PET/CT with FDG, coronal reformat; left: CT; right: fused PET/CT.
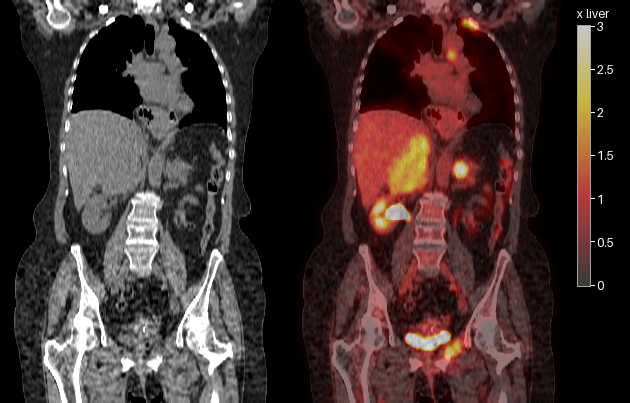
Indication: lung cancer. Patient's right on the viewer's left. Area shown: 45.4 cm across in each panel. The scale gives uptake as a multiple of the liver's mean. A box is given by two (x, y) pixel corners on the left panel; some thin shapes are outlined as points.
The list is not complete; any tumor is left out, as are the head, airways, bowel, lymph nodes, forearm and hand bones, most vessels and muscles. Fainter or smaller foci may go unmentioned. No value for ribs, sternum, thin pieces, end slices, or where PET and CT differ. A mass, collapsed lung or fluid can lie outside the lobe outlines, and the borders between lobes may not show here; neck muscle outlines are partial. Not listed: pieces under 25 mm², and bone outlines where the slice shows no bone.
The plane lies in the middle of the trunk.
Urinary bladder, (119, 334)-(136, 343) and (149, 331)-(159, 343), peak over 3 x liver, where the scale ends. Right kidney (81, 194)-(110, 233): mean uptake 1.9 times the liver's. The liver is at (65, 109)-(142, 208), here 1.1 times the whole liver's mean. Left lower lobe: (179, 103)-(225, 130). Right lower lobe: (100, 87)-(141, 118). Right middle lobe: (114, 69)-(134, 90). The left upper lobe is at (169, 19)-(224, 105), mean uptake 0.3 times the liver's. Right upper lobe, (86, 16)-(144, 68), mean uptake 0.3 times the liver's. Pancreas (169, 159)-(191, 177): no mean, as the focus overlaps it. Spleen: (211, 144)-(224, 165). Myocardium at (175, 97)-(192, 115). Left atrium (141, 75)-(176, 102): mean uptake 0.7 times the liver's. Aorta, (148, 153)-(164, 186) and (157, 34)-(175, 49), mean uptake 0.8 times the liver's. The left iliac vein is at (152, 262)-(164, 277) and (171, 294)-(178, 311). Right iliac vein at (111, 262)-(128, 296). Inferior vena cava at (131, 175)-(138, 186) and (138, 128)-(141, 133). The pulmonary artery is at (130, 62)-(161, 74) and (165, 56)-(178, 68), mean uptake 0.8 times the liver's. The left gluteus medius is at (217, 266)-(238, 336), mean uptake 0.2 times the liver's. The right gluteus medius is at (46, 253)-(74, 340), mean uptake 0.3 times the liver's. The left gluteus minimus is at (209, 287)-(225, 340), mean uptake 0.2 times the liver's. Right gluteus minimus, outline (75, 284) (79, 284) (80, 287) (80, 302) (77, 311) (66, 333) (63, 336) (59, 336) (58, 340) (54, 340) (54, 337) (59, 333) (66, 321), mean uptake 0.3 times the liver's. Left iliopsoas outline (160, 228) (164, 228) (167, 231) (170, 240) (179, 250) (183, 262) (187, 291) (191, 284) (195, 284) (199, 280) (204, 269) (206, 269) (204, 283) (189, 305) (184, 305) (180, 297) (174, 293) (171, 284) (168, 283) (160, 255) and (201, 362)-(208, 377): mean uptake 0.2 times the liver's. Right iliopsoas outline (124, 209) (127, 209) (127, 211) (124, 222) (125, 236) (121, 261) (115, 277) (105, 287) (103, 296) (101, 299) (97, 299) (87, 283) (84, 266) (88, 266) (90, 271) (101, 281) (104, 280) (105, 250): mean uptake 0.4 times the liver's. Left ilium and acetabulum, outline (213, 250) (217, 250) (219, 255) (222, 256) (222, 261) (217, 266) (208, 291) (206, 309) (208, 324) (206, 327) (193, 327) (189, 333) (185, 330) (182, 334) (182, 346) (176, 346) (179, 325) (190, 303) (198, 296) (206, 280), mean uptake 0.4 times the liver's. Left pubic bone: (146, 356)-(161, 371). Right ilium and acetabulum outline (71, 247) (79, 247) (82, 271) (86, 283) (89, 284) (90, 290) (98, 303) (105, 346) (102, 346) (100, 337) (97, 336) (94, 330) (90, 330) (89, 327) (75, 327) (74, 319) (78, 315) (82, 291) (78, 266) (75, 256) (72, 255): mean uptake 0.5 times the liver's. Right pubic bone at (121, 359)-(134, 371). Left clavicle at (186, 3)-(192, 11). Right clavicle at (100, 6)-(107, 11). Left femur, (187, 325)-(232, 377) and (211, 387)-(218, 402), mean uptake 0.2 times the liver's. Right femur (44, 325)-(96, 402): mean uptake 0.3 times the liver's. Left humerus: (236, 3)-(240, 5). Right humerus, (45, 0)-(69, 27), mean uptake 0.2 times the liver's. Vertebrae (parts of six levels) (133, 0)-(159, 8) and (143, 9)-(151, 11) and (146, 194)-(151, 199) and (128, 200)-(156, 221) and (126, 225)-(156, 246) and (125, 247)-(156, 268): mean uptake 0.7 times the liver's. Right ribs at (107, 19)-(113, 24) and (90, 31)-(96, 36) and (80, 44)-(85, 52) and (74, 59)-(78, 68) and (72, 75)-(75, 80) and (69, 87)-(72, 96) and (68, 100)-(71, 111) and (65, 122)-(68, 130) and (61, 144)-(63, 152) and (63, 166)-(66, 174). The left ribs are at (181, 19)-(189, 27) and (200, 34)-(205, 40) and (212, 50)-(216, 58) and (219, 66)-(222, 71) and (223, 81)-(227, 86) and (226, 97)-(230, 102) and (227, 112)-(230, 121) and (228, 128)-(230, 140) and (230, 150)-(233, 158) and (226, 172)-(229, 180).
Increased uptake in or close to the urinary bladder lies at (117, 331)-(162, 349); peak over 3 x liver, where the scale ends. On PET there is increased uptake at (86, 203)-(96, 215) and (87, 203)-(121, 227), in or next to the right kidney (brightest of these: peak over 3 x liver, where the scale ends).
There is a focus of increased uptake at the edge of the pancreas (peak over 3 x liver, where the scale ends), at (166, 162)-(178, 177). Focal uptake in the chest, left of the midline, next to the left upper lobe and a left rib, at (173, 19)-(189, 30): peak uptake 2.6 times the liver's mean. A focus of increased uptake lies in the lower chest or upper abdomen, right of the midline, at (113, 137)-(138, 171); peak uptake 2.4 times the liver's mean. There is a focus of increased uptake in the chest, left of the midline, next to the aorta and the pulmonary artery (peak uptake 2.0 times the liver's mean), at (159, 50)-(167, 58).
There is also increased uptake at (128, 156)-(137, 174), (158, 347)-(166, 355) and (117, 181)-(125, 190) (highest among them: peak uptake 2.9 times the liver's mean).